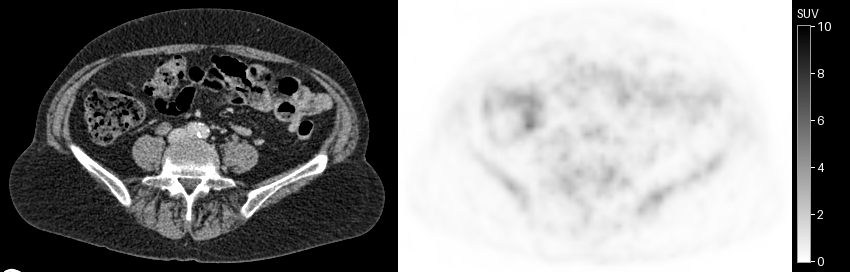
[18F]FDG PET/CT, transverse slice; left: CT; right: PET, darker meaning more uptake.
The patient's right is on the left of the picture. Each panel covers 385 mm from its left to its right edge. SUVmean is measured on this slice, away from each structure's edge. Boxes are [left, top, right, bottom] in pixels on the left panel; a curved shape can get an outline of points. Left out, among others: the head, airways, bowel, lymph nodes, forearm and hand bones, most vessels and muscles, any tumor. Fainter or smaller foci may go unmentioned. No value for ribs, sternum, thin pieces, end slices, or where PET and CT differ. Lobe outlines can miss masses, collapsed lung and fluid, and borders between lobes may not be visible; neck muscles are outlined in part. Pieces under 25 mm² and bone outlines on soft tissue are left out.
Lower abdomen, at the iliac crests.
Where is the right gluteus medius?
At [91, 175, 103, 187].
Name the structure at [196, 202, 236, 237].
Left deep back muscles, SUVmean 0.7.
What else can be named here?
Right psoas: [134, 136, 163, 167]; SUVmean 1.1
Left gluteus medius: outline 304,178 313,178 313,183 292,197 275,204 265,204 279,190
Vertebra: outline 167,159 173,164 210,162 215,172 230,179 233,186 210,187 207,191 201,189 197,192 190,205 188,220 187,199 183,192 171,192 166,187 142,181 148,176 160,175; SUVmean 2.1
Left ilium: outline 322,152 327,156 323,171 279,187 249,217 242,215 241,208 248,193 290,175; SUVmean 2.2
Right common iliac vein: [168, 130, 183, 141]
Left common iliac artery: [197, 125, 209, 138]
Left psoas: [224, 141, 255, 171]; SUVmean 0.8
Right common iliac artery: [185, 122, 200, 134]
Right deep back muscles: [133, 195, 184, 235]; SUVmean 0.6
Right ilium: outline 71,144 124,185 130,198 129,206 125,206 98,175 77,160; SUVmean 1.9
There is increased uptake outside the named organs at [128, 118, 135, 127] (peak SUV 5.0 in this picture).